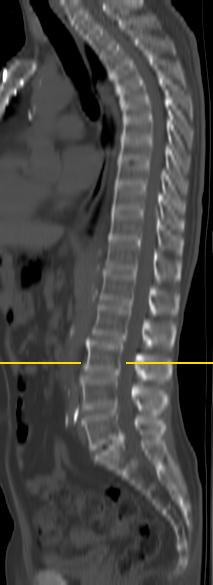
The yellow line on this side view shows where the following axial slice lies.
The line crosses the L3 vertebral body.
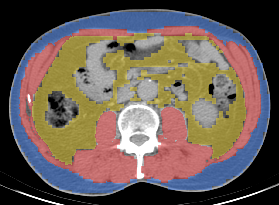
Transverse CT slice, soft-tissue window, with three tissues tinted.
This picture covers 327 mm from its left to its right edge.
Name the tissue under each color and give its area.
Red: skeletal muscle, 142 cm²
Yellow: visceral fat, 150 cm²
Blue: subcutaneous fat, 111 cm²